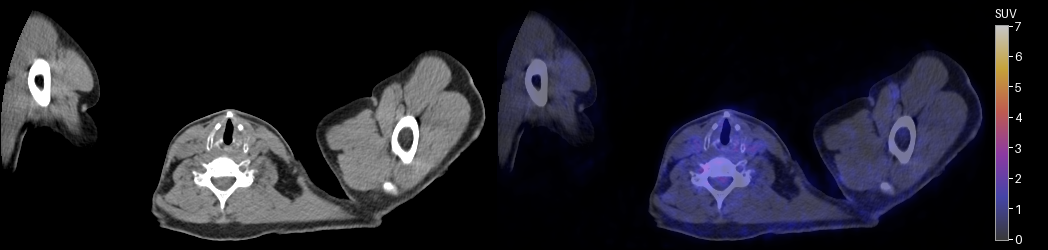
FDG PET/CT, axial view; left: CT; right: fused PET/CT.
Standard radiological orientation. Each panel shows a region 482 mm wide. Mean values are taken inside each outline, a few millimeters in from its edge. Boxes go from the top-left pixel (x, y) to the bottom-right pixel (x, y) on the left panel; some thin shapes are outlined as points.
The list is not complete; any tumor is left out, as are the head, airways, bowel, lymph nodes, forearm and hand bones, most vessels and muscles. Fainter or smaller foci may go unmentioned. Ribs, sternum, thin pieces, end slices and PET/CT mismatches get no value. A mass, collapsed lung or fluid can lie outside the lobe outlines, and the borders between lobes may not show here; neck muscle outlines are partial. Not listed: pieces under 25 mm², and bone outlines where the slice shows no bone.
Level of the middle cervical spine.
Structures:
- Left deep back muscles (part): (229, 195) to (251, 217); SUVmean about 0.9
- Right deep back muscles (part): (191, 196) to (210, 212); SUVmean about 0.7
- Left humerus: (392, 115) to (418, 164); SUVmean about 0.6
- Right humerus: (28, 59) to (50, 106); SUVmean about 0.4
- Left scapula: (384, 184) to (394, 191)
- Cervical vertebra: outline (218, 158) (230, 159) (235, 164) (248, 159) (247, 166) (240, 165) (237, 169) (241, 173) (254, 170) (250, 185) (237, 186) (223, 201) (222, 208) (220, 199) (208, 186) (195, 183) (192, 172) (203, 175) (208, 171) (203, 164); SUVmean about 1.2